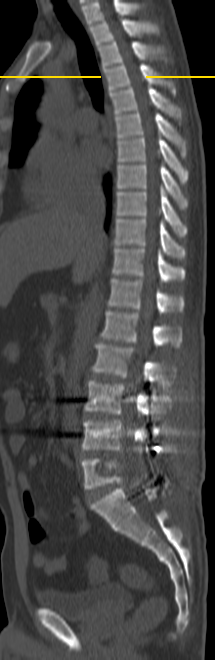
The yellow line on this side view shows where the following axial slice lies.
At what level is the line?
The slice is at T4.
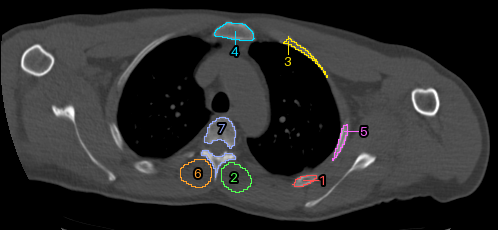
CT, axial slice, bone window.
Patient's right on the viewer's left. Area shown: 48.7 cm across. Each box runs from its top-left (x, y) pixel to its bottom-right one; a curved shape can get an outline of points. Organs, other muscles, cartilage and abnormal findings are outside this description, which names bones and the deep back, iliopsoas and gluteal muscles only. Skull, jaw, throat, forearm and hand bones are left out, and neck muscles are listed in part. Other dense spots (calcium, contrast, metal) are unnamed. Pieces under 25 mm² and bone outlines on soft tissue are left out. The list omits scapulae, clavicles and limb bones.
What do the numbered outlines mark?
1: left rib 4
2: left paraspinal muscles
3: left rib 2
4: sternum
5: left rib 3
6: right paraspinal muscles
7: T4
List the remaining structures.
Right rib 2: outline (167, 35) (170, 35) (155, 44) (150, 50) (147, 50) (128, 73) (125, 81) (118, 84) (124, 71) (141, 51) (147, 45)
Right rib 3: (111, 124) to (122, 149)
Right rib 4: (135, 161) to (156, 172)
Right rib 5: (182, 152) to (192, 158)